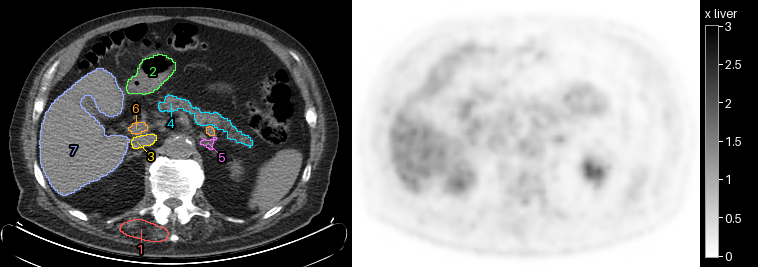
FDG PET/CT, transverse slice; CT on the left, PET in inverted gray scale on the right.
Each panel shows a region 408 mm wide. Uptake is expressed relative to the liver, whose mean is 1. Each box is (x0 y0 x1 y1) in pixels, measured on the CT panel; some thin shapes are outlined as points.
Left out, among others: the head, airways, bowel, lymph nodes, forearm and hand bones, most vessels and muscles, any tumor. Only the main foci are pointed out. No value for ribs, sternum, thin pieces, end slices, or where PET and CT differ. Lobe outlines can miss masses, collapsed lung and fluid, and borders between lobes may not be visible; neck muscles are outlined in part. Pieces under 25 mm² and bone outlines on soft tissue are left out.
Abdominal level.
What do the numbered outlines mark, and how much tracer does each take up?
1: right deep back muscles, mean uptake 0.3 times the liver's
2: stomach, mean uptake 0.3 times the liver's
3: inferior vena cava, mean uptake 0.8 times the liver's
4: pancreas, mean uptake 0.5 times the liver's
5: left adrenal gland
6: portal and splenic vein
7: liver, here 0.9 times the whole liver's mean
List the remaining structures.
Right adrenal gland: (128 150 141 158)
Gallbladder: (81 96 99 116)
Left kidney: (231 162 241 176)
Spleen: (249 149 302 209)
Aorta: (165 136 193 158); mean uptake 0.8 times the liver's
Left deep back muscles: (181 218 220 242); mean uptake 0.2 times the liver's
Vertebrae (parts of two levels): (140 161 208 222) and (162 214 166 223) and (171 236 177 240)
Right ribs: (33 101 41 117) and (34 162 43 186) and (69 210 86 219)
Left ribs: (307 111 315 125) and (303 165 310 180) and (264 207 280 217) and (228 219 243 222)